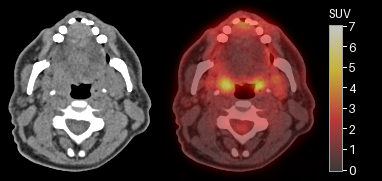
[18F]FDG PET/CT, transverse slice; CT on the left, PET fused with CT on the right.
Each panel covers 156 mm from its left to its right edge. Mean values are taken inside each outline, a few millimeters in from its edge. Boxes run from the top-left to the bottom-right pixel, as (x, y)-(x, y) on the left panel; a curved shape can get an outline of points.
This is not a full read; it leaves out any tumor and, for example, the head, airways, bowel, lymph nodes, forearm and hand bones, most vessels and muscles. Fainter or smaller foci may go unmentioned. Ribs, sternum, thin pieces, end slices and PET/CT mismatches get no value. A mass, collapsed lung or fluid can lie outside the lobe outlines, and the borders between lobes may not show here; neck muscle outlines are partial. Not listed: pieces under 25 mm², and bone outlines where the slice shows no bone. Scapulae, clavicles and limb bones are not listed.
Level of the upper cervical spine.
Structures:
Cervical vertebrae (parts of two levels): (72, 101)-(85, 106) and outline (68, 107) (75, 113) (84, 113) (90, 107) (94, 110) (91, 115) (95, 119) (102, 119) (104, 124) (77, 143) (65, 129) (54, 126) (54, 117) (64, 116) (63, 110)
A focus of increased uptake lies at the level of the upper neck, right of the midline, in front of the spine, at (52, 75)-(73, 92); SUV up to 5.9 here. Focal uptake at the level of the upper neck, left of the midline, in front of the spine, at (85, 77)-(103, 91): SUV up to 5.5 here. Focal uptake at the level of the upper neck, over 4 cm in front of the spine, near the midline, at (66, 19)-(87, 29): SUV up to 3.6 here. Focal uptake at the level of the upper neck, left of the midline, in front of the spine, at (107, 76)-(115, 83): SUV up to 3.3 here.